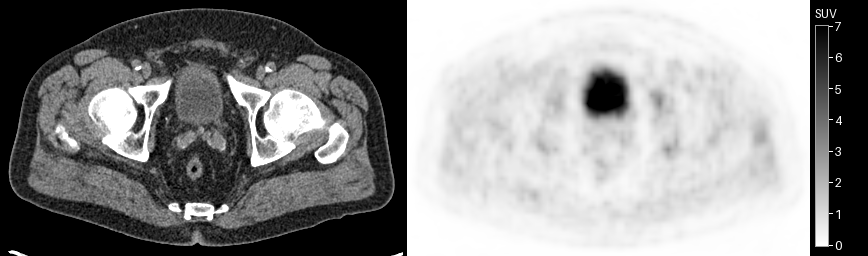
FDG PET/CT, axial view; CT on the left, PET in inverted gray scale on the right.
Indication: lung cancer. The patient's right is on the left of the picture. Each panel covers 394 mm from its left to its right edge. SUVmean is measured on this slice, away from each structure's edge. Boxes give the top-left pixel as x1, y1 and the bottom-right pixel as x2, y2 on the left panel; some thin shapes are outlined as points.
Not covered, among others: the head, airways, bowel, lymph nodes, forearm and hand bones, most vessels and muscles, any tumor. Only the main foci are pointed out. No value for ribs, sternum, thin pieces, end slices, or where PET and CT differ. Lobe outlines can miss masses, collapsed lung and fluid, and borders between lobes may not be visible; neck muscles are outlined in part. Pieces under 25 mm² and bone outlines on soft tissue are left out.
The slice passes through the pelvis.
The urinary bladder is at x1=175 y1=63 x2=222 y2=123, peak above SUV 7, the top of the scale. Left femoral artery: x1=266 y1=61 x2=275 y2=71. Right femoral artery: x1=132 y1=60 x2=140 y2=70. The left femoral vein is at x1=256 y1=66 x2=265 y2=79. Right femoral vein at x1=141 y1=63 x2=151 y2=77. The left gluteus maximus is at x1=223 y1=155 x2=369 y2=225, SUVmean 0.9. The right gluteus maximus is at x1=33 y1=154 x2=169 y2=224, SUVmean 0.8. Right gluteus medius x1=38 y1=101 x2=68 y2=150: SUVmean 1.2. Right gluteus minimus: x1=62 y1=114 x2=74 y2=134. The left iliopsoas is at x1=269 y1=64 x2=315 y2=90, SUVmean 1.0. Right iliopsoas x1=92 y1=58 x2=134 y2=82: SUVmean 1.0. Left hip bone around the acetabulum outline 227,75 239,83 269,92 255,119 266,134 272,132 294,144 288,153 252,165 249,114 230,90: SUVmean 1.6. Right ilium, acetabulum and superior pubic ramus, x1=104 y1=80 x2=171 y2=160, SUVmean 1.3. Sacrum, x1=184 y1=203 x2=228 y2=219 and x1=169 y1=203 x2=180 y2=211, SUVmean 0.8. Left femur, x1=264 y1=90 x2=324 y2=142 and x1=316 y1=123 x2=347 y2=162, SUVmean 0.7. The right femur is at x1=89 y1=88 x2=135 y2=134 and x1=58 y1=128 x2=75 y2=146, SUVmean 0.7.